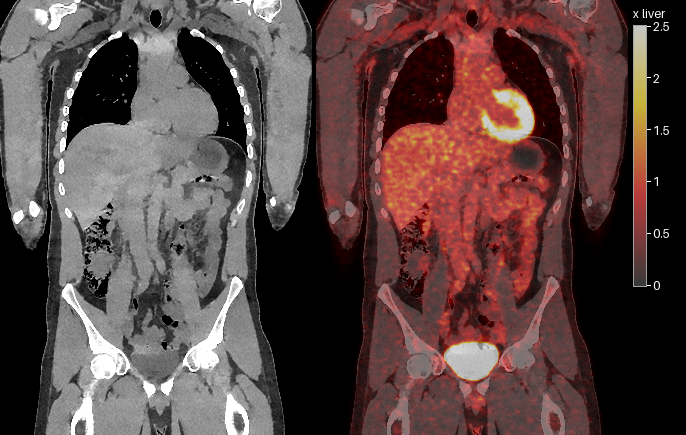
18F-FDG PET/CT, coronal view; CT on the left, PET fused with CT on the right.
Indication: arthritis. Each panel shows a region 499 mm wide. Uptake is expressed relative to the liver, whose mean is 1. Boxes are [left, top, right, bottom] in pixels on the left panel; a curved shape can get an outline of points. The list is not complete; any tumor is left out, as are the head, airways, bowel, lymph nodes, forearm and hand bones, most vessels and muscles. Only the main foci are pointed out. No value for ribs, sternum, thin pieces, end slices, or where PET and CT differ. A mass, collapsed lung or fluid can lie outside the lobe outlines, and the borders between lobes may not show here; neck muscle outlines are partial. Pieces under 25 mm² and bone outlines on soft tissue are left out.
The plane lies in the middle of the trunk.
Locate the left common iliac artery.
At [155, 256, 164, 274].
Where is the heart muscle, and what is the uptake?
Outline 180,86 196,86 210,95 218,116 217,128 211,133 201,136 186,136 177,134 171,128 165,105 168,105 174,120 180,128 186,131 204,131 209,128 213,120 211,107 204,95 196,91 180,95 176,90; about 2.3 x liver.
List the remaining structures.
Right external iliac vein: [124, 321, 131, 338]; about 0.6 x liver
Middle lobe of the right lung: [72, 80, 135, 118]; about 0.2 x liver
Portal or splenic vein: [172, 176, 177, 181]
Upper lobe of the right lung: [79, 32, 137, 83]; about 0.2 x liver
Right common iliac vein: [139, 266, 145, 278]
Right scapula: [47, 1, 76, 28]; about 0.3 x liver
Pancreas: [173, 165, 201, 183]; about 0.8 x liver
Left iliac bone and acetabulum: outline 235,275 242,281 242,286 225,311 223,325 221,326 221,340 204,351 197,369 189,369 187,366 182,365 184,356 190,347 204,340 210,333 229,295 231,280; about 0.4 x liver
Right gluteus minimus: [70, 309, 85, 356]; about 0.3 x liver
Right pubis: [143, 381, 154, 395]
Left ventricle: [166, 91, 212, 131]; about 1.5 x liver
Left pubis: [161, 377, 172, 394]; about 0.4 x liver
Right femur: outline 99,354 111,356 115,364 115,371 108,378 98,380 93,387 92,434 71,434 70,425 73,412 79,406 81,397 91,381 91,359 93,355; about 0.2 x liver
Lower lobe of the right lung: outline 72,102 94,107 99,111 106,112 108,115 127,120 125,123 93,121 81,126 65,144 69,107; about 0.2 x liver
Left external iliac vein: [182, 327, 189, 344]
Left iliopsoas muscle: [174, 265, 229, 341] and [218, 364, 231, 398]; about 0.2 x liver
Left gluteus medius: [230, 291, 255, 356]; about 0.2 x liver
Left scapula: [234, 0, 252, 14]
Left gluteus minimus: outline 232,305 234,305 235,314 234,323 232,324 231,331 229,332 229,343 234,346 240,354 239,360 235,360 235,357 232,354 232,349 230,348 230,344 226,340 224,334 226,312; about 0.2 x liver
Right iliac artery: [135, 270, 151, 294] and [126, 312, 129, 320]; about 0.9 x liver
Left femur: [224, 391, 248, 434] and [200, 350, 219, 369]; about 0.3 x liver
Left ribs: [190, 30, 203, 36] and [216, 45, 222, 51] and [230, 67, 235, 76] and [237, 86, 242, 95] and [244, 105, 248, 114] and [247, 124, 250, 135] and [247, 145, 252, 158] and [246, 171, 250, 185] and [237, 200, 243, 213]
Right iliopsoas muscle: [77, 256, 130, 345]; about 0.2 x liver
Stomach with its contents: [178, 139, 228, 174]; about 0.3 x liver
Right gluteus medius: [53, 306, 74, 375]; about 0.2 x liver
Right ventricle: [161, 102, 165, 110]
Liver: [65, 122, 190, 229]; here 1.0 times the whole liver's mean
Upper lobe of the left lung: [178, 26, 246, 135]; about 0.2 x liver
Lower lobe of the left lung: outline 222,132 245,136 244,140 246,151 243,148 243,145 240,144 237,140 231,136 220,134
Bladder: [131, 351, 178, 375]; peak above the display maximum of 2.5 x liver
Left humerus: [252, 0, 281, 20] and [271, 199, 273, 203]; about 0.2 x liver
Right atrium: [130, 82, 167, 128]; about 0.8 x liver
IVC: [126, 169, 145, 255] and [133, 122, 151, 133]; about 0.8 x liver
Right ribs: [108, 31, 121, 40] and [89, 49, 95, 56] and [75, 72, 81, 80] and [68, 89, 73, 98] and [63, 106, 67, 114] and [62, 121, 67, 130] and [60, 139, 64, 150] and [59, 159, 62, 173] and [59, 184, 64, 194] and [65, 209, 70, 216]
Right iliac bone and acetabulum: outline 66,282 71,284 76,301 98,333 109,344 118,347 125,355 129,365 125,373 117,373 111,359 104,355 97,355 91,350 84,321 77,313 77,310 63,298 62,291; about 0.4 x liver
Right humerus: [35, 9, 47, 23] and [30, 201, 38, 215]; about 0.2 x liver
Pulmonary trunk: [169, 64, 187, 84]; about 0.9 x liver
Left external iliac artery: [183, 324, 189, 329]
Aorta: [147, 39, 173, 95] and [147, 179, 163, 249]; about 0.8 x liver
Increased uptake in or close to the bladder lies at [128, 342, 181, 379]; peak above the display maximum of 2.5 x liver. The bladder's uptake reaches beyond its CT outline.